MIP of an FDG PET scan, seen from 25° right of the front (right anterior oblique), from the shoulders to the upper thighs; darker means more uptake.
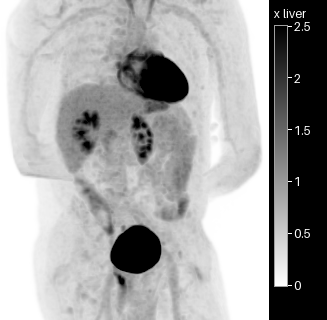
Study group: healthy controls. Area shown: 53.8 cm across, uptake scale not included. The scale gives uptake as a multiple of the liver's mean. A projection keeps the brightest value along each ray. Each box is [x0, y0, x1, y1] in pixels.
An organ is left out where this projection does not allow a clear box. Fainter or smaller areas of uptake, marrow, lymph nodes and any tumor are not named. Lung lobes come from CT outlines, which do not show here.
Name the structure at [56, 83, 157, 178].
Liver, projected value about 1.1 x the liver's mean.
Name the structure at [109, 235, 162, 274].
Urinary bladder, peak above 2.5 times the liver's mean, the top of the scale.
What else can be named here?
Left kidney: [127, 109, 157, 168]; peak above 2.5 times the liver's mean, the top of the scale
Right kidney: [66, 106, 105, 158]; peak above 2.5 times the liver's mean, the top of the scale
Heart: [114, 48, 189, 103]; peak above 2.5 times the liver's mean, the top of the scale
Further areas of uptake project over the abdomen or pelvis at [115, 224, 159, 242] and [117, 274, 125, 286]; brightest of these: peak above 2.5 times the liver's mean, the top of the scale.